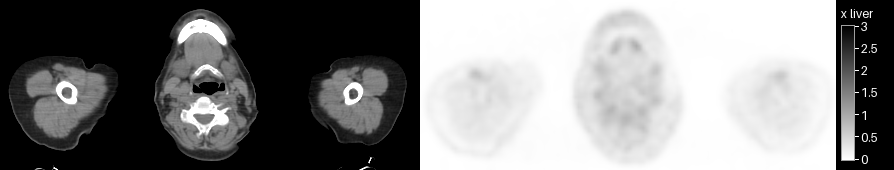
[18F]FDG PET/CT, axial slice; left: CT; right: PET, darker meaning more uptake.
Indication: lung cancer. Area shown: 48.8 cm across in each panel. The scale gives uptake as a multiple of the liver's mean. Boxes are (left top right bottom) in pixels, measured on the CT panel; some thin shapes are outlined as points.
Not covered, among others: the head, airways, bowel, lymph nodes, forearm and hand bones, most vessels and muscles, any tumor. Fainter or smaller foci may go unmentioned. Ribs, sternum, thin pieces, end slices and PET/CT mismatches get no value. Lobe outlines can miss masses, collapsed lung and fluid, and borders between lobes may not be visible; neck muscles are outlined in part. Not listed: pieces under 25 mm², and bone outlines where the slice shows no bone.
Level of the middle cervical spine.
The left deep back muscles (part) are at (214 134 220 139). Left humerus (344 82 362 104): mean uptake 0.3 times the liver's. Right humerus, (56 81 76 103), mean uptake 0.3 times the liver's. Cervical vertebrae (parts of two levels): (197 97 209 103) and (181 103 228 135).